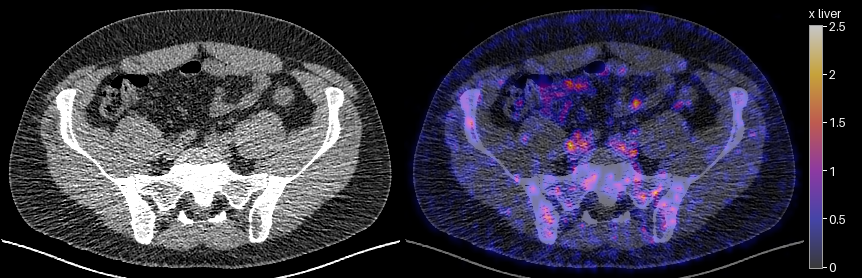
[18F]FDG PET/CT, axial view; left: CT; right: fused PET/CT.
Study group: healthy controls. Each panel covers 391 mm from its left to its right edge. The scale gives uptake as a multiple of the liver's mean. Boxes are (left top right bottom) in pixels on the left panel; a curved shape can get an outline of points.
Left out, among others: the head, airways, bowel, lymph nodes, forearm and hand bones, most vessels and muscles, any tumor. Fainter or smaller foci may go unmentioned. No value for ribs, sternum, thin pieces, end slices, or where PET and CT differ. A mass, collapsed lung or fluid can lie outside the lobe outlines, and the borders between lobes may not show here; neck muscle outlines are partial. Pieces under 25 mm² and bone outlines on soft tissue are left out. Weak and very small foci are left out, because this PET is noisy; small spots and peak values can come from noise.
Pelvis.
| Structure | Location | Uptake |
|---|---|---|
| left iliac artery | (222 132 233 141) | - |
| right iliac artery | (173 128 195 144) | - |
| left iliac vein | (205 133 232 160) | mean uptake 0.9 times the liver's |
| right iliac vein | (162 142 179 158) | - |
| left deep back muscles | (206 219 244 248) | mean uptake 0.3 times the liver's |
| right deep back muscles | (157 219 196 248) | mean uptake 0.3 times the liver's |
| left gluteus maximus | (279 224 296 231) | - |
| right gluteus maximus | (106 219 127 232) | - |
| left gluteus medius | (277 116 359 220) | mean uptake 0.2 times the liver's |
| right gluteus medius | (43 136 127 218) | mean uptake 0.2 times the liver's |
| left iliopsoas | (234 101 327 172) | mean uptake 0.1 times the liver's |
| right iliopsoas | (74 115 161 174) | mean uptake 0.2 times the liver's |
| left ilium | outline 326,87 336,87 342,92 338,112 339,137 298,177 285,184 273,207 267,237 262,241 251,241 249,210 268,186 269,176 292,175 325,140 328,132 | mean uptake 0.6 times the liver's |
| right ilium | outline 66,88 76,88 71,102 71,127 76,140 114,175 119,178 132,175 136,192 155,216 152,240 147,244 140,243 134,235 129,205 119,187 102,174 93,161 63,141 56,98 | mean uptake 0.7 times the liver's |
| sacrum | (134 162 267 212) and (208 212 225 221) and (177 212 192 223) | mean uptake 0.6 times the liver's |